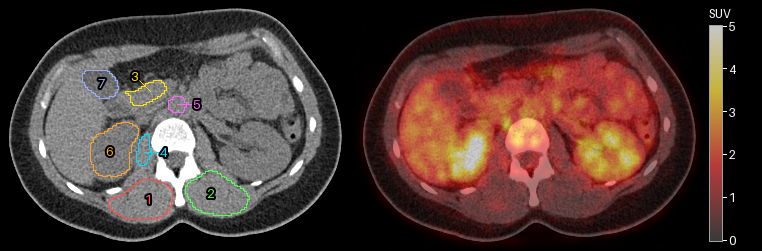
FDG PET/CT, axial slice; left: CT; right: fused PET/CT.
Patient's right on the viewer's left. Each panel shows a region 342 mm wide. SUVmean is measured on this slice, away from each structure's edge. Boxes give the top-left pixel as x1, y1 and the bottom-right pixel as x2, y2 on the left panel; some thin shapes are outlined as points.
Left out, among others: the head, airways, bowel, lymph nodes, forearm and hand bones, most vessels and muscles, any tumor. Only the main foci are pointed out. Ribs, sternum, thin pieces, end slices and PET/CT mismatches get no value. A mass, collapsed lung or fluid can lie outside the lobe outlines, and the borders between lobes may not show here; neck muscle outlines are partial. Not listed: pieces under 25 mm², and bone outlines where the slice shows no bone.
The slice passes through the abdomen.
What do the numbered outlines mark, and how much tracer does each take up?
1: right paraspinal muscles, mean SUV 0.8
2: left paraspinal muscles, mean SUV 0.7
3: pancreas, mean SUV 2.0
4: right psoas muscle, mean SUV 1.4
5: aorta, mean SUV 2.4
6: right kidney, mean SUV 4.1
7: gallbladder, mean SUV 1.4
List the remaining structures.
Left kidney: x1=219 y1=122 x2=291 y2=179; mean SUV 3.1
Liver: x1=45 y1=59 x2=114 y2=184; mean SUV 2.3
IVC: x1=141 y1=106 x2=152 y2=115
Left psoas muscle: x1=196 y1=128 x2=212 y2=158
Vertebrae (parts of two levels): x1=152 y1=119 x2=200 y2=176 and x1=156 y1=157 x2=164 y2=178 and outline 185,165 191,171 192,176 188,176 181,183 180,192 183,202 176,204 175,183 169,179 162,179 162,174 166,168 171,171 176,180 180,179 182,168; mean SUV 2.6
Right ribs: x1=39 y1=140 x2=44 y2=156 and x1=67 y1=182 x2=80 y2=192 and x1=107 y1=188 x2=118 y2=193
Left ribs: x1=293 y1=77 x2=301 y2=90 and x1=310 y1=117 x2=315 y2=130 and x1=290 y1=160 x2=301 y2=173
On PET there is increased uptake at x1=240 y1=146 x2=244 y2=152, x1=253 y1=135 x2=261 y2=143 and x1=267 y1=153 x2=276 y2=164, in or next to the left kidney (highest among them: SUV up to 4.6 here). On PET there is increased uptake at x1=99 y1=135 x2=129 y2=173, in or next to the right kidney (peak above the display maximum of SUV 5).